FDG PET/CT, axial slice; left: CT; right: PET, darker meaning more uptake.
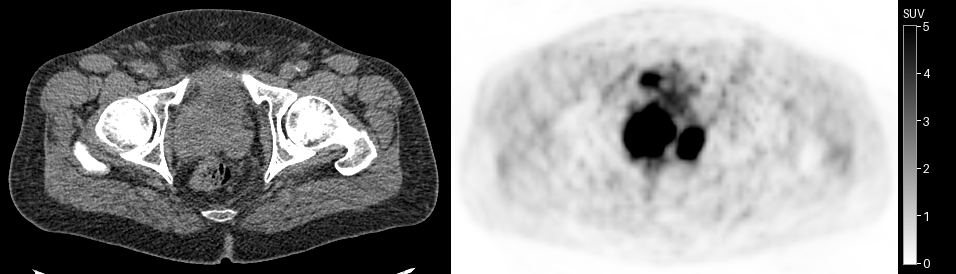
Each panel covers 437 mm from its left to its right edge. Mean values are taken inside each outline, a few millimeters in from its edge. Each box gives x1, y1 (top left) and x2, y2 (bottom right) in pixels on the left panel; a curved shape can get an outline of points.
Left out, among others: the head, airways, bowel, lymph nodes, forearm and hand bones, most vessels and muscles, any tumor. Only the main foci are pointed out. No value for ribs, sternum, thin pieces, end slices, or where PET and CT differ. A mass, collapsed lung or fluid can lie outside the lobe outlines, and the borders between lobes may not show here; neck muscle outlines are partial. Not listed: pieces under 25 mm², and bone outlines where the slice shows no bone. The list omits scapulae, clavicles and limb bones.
The slice passes through the pelvis.
Structures:
- Left iliac or femoral artery: x1=296 y1=61 x2=309 y2=72
- Right iliac or femoral artery: x1=131 y1=61 x2=143 y2=72
- Left iliac or femoral vein: x1=279 y1=62 x2=295 y2=78
- Right iliac or femoral vein: x1=144 y1=62 x2=157 y2=77
- Left gluteus maximus: x1=245 y1=165 x2=397 y2=231; SUVmean 0.8
- Right gluteus maximus: x1=50 y1=164 x2=197 y2=234; SUVmean 0.8
- Right gluteus medius: x1=53 y1=125 x2=77 y2=160; SUVmean 1.3
- Left iliopsoas: x1=302 y1=72 x2=344 y2=107; SUVmean 0.9
- Right iliopsoas: x1=104 y1=72 x2=135 y2=91; SUVmean 1.2
- Left hip bone: outline 243,72 268,86 290,89 298,95 282,115 282,131 286,137 311,147 314,152 308,159 280,169 268,182 265,182 265,173 274,148 269,107 252,99 240,80; SUVmean 1.1
- Right hip bone: outline 183,78 188,78 187,86 181,100 168,107 162,134 162,156 172,178 168,182 155,169 120,155 126,149 139,146 156,131 156,120 145,106 140,105 139,95 173,86; SUVmean 1.0
- Coccyx or lowest sacrum: x1=203 y1=210 x2=233 y2=220
Further areas of uptake in the abdomen or pelvis: x1=173 y1=90 x2=253 y2=160 and x1=189 y1=72 x2=211 y2=91; brightest of these: peak above SUV 5, the top of the scale.